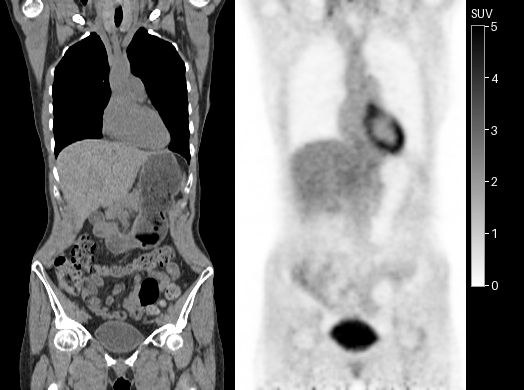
PET/CT with FDG, coronal slice; left: CT; right: PET, darker meaning more uptake.
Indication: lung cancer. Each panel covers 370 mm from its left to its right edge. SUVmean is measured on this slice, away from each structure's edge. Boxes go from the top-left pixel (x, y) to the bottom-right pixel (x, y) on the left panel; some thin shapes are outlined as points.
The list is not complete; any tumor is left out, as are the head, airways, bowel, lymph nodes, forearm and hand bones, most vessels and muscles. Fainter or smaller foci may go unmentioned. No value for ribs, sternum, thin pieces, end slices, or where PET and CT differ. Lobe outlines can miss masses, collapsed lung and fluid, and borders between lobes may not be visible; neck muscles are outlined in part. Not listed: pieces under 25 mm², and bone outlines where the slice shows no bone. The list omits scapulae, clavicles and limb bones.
The plane lies in the front part of the trunk.
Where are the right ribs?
At (79, 32) to (88, 38) and (62, 47) to (67, 55) and (51, 67) to (53, 76) and (48, 86) to (51, 95) and (49, 105) to (51, 111) and (49, 120) to (51, 128) and (51, 137) to (53, 149) and (53, 167) to (57, 179) and (53, 186) to (58, 196).
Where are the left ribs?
At (148, 30) to (159, 36) and (172, 43) to (177, 50) and (185, 64) to (187, 70) and (187, 82) to (189, 91) and (188, 103) to (190, 113) and (189, 122) to (192, 132) and (189, 144) to (193, 155) and (185, 174) to (191, 192).
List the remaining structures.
Left pelvic bone: outline (207, 266) (211, 268) (211, 273) (194, 292) (192, 305) (187, 313) (183, 327) (177, 327) (177, 321) (182, 309) and (142, 324) to (173, 344) and (123, 349) to (137, 365); mean SUV 0.9
Gallbladder: (88, 212) to (93, 220)
Spleen: (183, 180) to (184, 185)
Right iliac or femoral vein: (81, 311) to (87, 321)
Upper lobe of the right lung: (52, 34) to (109, 98); mean SUV 0.3
Left gluteus medius: (199, 285) to (210, 333); mean SUV 0.9
Liver: (57, 139) to (151, 224); mean SUV 2.2
Right gluteus minimus: (39, 281) to (50, 338); mean SUV 0.9
Upper lobe of the left lung: (127, 28) to (187, 138); mean SUV 0.3
Middle lobe of the right lung: (60, 94) to (107, 130); mean SUV 0.3
Left ventricle: (138, 112) to (165, 145) and (131, 107) to (134, 110); mean SUV 2.5
Right iliopsoas muscle: outline (49, 281) (76, 304) (80, 315) (79, 320) (76, 321) (69, 318) (65, 309) (60, 305) and (55, 356) to (67, 372); mean SUV 0.9
Right gluteus medius: (29, 287) to (39, 340); mean SUV 0.9
Pulmonary artery: (128, 77) to (144, 100); mean SUV 1.7
Right pelvic bone: outline (34, 261) (40, 262) (43, 276) (64, 316) (71, 321) (78, 322) (91, 337) (83, 346) (80, 346) (78, 339) (70, 331) (63, 331) (56, 327) (55, 313) (50, 303) (48, 291) (43, 281) (32, 269) and (104, 352) to (115, 365); mean SUV 0.9
Right ventricle: (112, 111) to (142, 145); mean SUV 2.1
Left iliopsoas muscle: outline (194, 281) (196, 281) (194, 288) (182, 304) (175, 320) (163, 321) (162, 315) (166, 307) (177, 300) and (174, 347) to (190, 366); mean SUV 0.9
Pancreas: (107, 201) to (122, 213) and (126, 193) to (139, 203); mean SUV 1.6
Aorta: (110, 60) to (132, 106); mean SUV 1.8
Left iliac or femoral vein: (155, 315) to (162, 325)
Left gluteus minimus: (190, 289) to (203, 336); mean SUV 0.9
Lower lobe of the left lung: (168, 127) to (189, 160); mean SUV 0.4
Right atrium: (101, 97) to (120, 132); mean SUV 1.7
Heart muscle: outline (136, 105) (145, 105) (158, 112) (167, 126) (170, 140) (162, 149) (152, 149) (143, 145) (133, 132) (128, 112) (133, 111); mean SUV 3.3
Right iliac or femoral artery: (80, 307) to (84, 312)
Lower lobe of the right lung: (53, 99) to (101, 155); mean SUV 0.3
Stomach with its contents: (126, 150) to (180, 248); mean SUV 0.7
Left iliac or femoral artery: (160, 313) to (162, 316)
There is also increased uptake at (97, 321) to (140, 348) (peak above the display maximum of SUV 5).